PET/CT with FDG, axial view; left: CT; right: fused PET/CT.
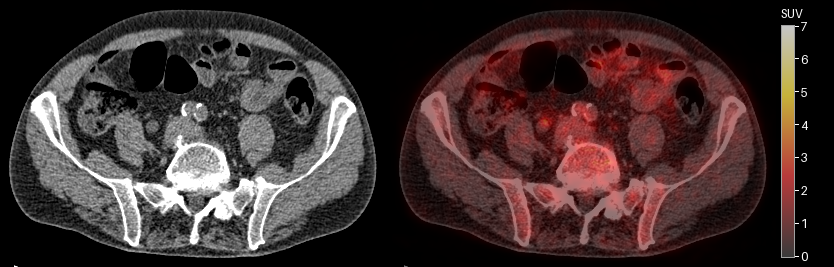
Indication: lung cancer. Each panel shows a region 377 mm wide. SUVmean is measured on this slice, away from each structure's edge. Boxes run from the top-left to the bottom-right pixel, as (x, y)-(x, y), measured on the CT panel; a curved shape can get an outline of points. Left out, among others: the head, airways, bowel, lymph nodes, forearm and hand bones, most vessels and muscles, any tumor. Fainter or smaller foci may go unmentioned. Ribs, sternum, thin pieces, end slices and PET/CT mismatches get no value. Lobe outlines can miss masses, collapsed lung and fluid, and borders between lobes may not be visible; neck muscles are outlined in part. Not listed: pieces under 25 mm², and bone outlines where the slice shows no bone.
The slice passes through the pelvis.
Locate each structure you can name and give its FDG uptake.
On this slice:
Left common iliac artery: (193, 103)-(207, 121)
Right common iliac artery: (181, 102)-(195, 118)
Left common iliac vein: (182, 122)-(206, 139)
Right common iliac vein: (162, 120)-(183, 148); SUVmean 2.0
Left deep back muscles: (202, 223)-(241, 250); SUVmean 0.7
Right deep back muscles: (147, 214)-(187, 247); SUVmean 0.6
Left gluteus maximus: (277, 222)-(303, 238)
Right gluteus maximus: outline (76, 210) (87, 211) (113, 226) (116, 235) (111, 235) (100, 229) (98, 225) (80, 218)
Left gluteus medius: outline (351, 126) (355, 126) (360, 134) (361, 156) (349, 189) (271, 230) (268, 219) (277, 199) (330, 162); SUVmean 0.6
Right gluteus medius: outline (31, 129) (41, 134) (71, 168) (113, 197) (118, 206) (119, 222) (57, 195) (40, 181) (28, 148); SUVmean 0.6
Left iliacus: outline (324, 113) (327, 113) (327, 136) (323, 152) (295, 175) (267, 178) (262, 173) (265, 166) (271, 163) (287, 165) (310, 144); SUVmean 0.7
Left psoas: (237, 116)-(272, 159); SUVmean 1.0
Right psoas: (114, 116)-(147, 161); SUVmean 1.1
Right iliacus: (85, 153)-(126, 175) and (62, 120)-(78, 153); SUVmean 0.8
Left ilium: outline (334, 96) (344, 96) (355, 106) (347, 117) (337, 145) (309, 175) (273, 197) (261, 228) (264, 242) (256, 249) (250, 249) (248, 220) (254, 210) (259, 182) (261, 179) (276, 185) (287, 182) (303, 174) (321, 156) (327, 145) (328, 119); SUVmean 1.4
Right ilium: outline (50, 89) (55, 94) (61, 135) (73, 155) (97, 173) (111, 179) (130, 180) (141, 217) (138, 244) (131, 245) (125, 239) (124, 217) (113, 188) (65, 155) (51, 141) (44, 123) (31, 108) (33, 100); SUVmean 1.4
Sacrum: outline (170, 179) (218, 180) (225, 191) (238, 188) (242, 179) (252, 180) (258, 187) (238, 215) (221, 216) (211, 209) (201, 217) (193, 232) (194, 214) (200, 213) (211, 199) (219, 195) (219, 191) (206, 187) (179, 190) (176, 193) (183, 199) (188, 215) (176, 202) (166, 210) (154, 207) (133, 187) (138, 182) (160, 183) (169, 188) (173, 185); SUVmean 1.5
Vertebra: (167, 143)-(229, 181); SUVmean 2.2